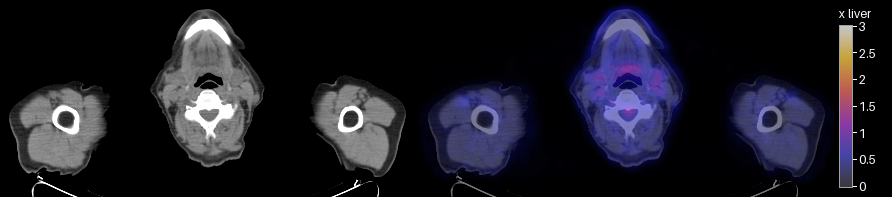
[18F]FDG PET/CT, transverse slice; CT on the left, PET fused with CT on the right.
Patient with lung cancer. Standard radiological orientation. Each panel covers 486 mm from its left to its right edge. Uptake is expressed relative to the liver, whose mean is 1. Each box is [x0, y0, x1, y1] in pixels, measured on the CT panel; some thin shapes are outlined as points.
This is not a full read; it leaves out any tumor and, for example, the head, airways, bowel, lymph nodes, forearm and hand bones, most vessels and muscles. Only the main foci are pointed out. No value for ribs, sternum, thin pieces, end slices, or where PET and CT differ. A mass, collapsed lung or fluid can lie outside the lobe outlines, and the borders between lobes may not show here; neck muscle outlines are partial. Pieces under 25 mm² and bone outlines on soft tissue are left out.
Level of the middle cervical spine.
| Structure | Location | Uptake |
|---|---|---|
| left humerus | [338, 106, 362, 132] | mean uptake 0.2 times the liver's |
| right humerus | [52, 105, 78, 134] | mean uptake 0.2 times the liver's |
| cervical vertebrae (parts of two levels) | [199, 90, 216, 97] and outline 217,96 223,106 229,104 233,111 230,117 217,121 212,129 214,137 207,138 206,130 198,121 186,118 186,106 195,107 193,102 198,97 209,103 | - |